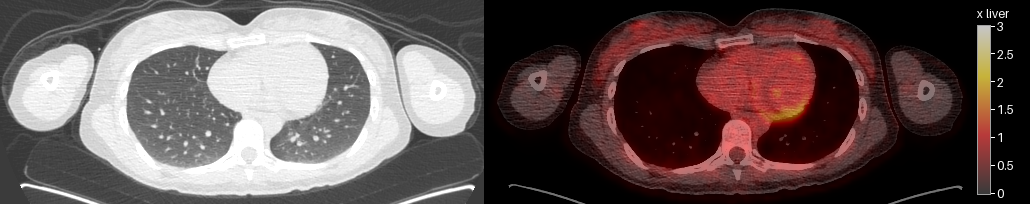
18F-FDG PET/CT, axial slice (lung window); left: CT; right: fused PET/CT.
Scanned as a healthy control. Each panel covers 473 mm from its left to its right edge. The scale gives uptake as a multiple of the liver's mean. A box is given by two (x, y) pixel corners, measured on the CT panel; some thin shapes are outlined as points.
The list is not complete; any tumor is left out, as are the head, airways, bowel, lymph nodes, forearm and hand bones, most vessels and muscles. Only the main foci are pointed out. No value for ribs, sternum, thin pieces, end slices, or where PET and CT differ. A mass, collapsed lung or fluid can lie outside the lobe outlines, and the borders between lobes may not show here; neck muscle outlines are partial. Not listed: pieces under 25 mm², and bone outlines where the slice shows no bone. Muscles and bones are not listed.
Thoracic level.
Left lower lobe (270, 60)-(370, 163): mean uptake 0.3 times the liver's. The right lower lobe is at (127, 86)-(241, 168), mean uptake 0.3 times the liver's. The right middle lobe is at (128, 46)-(224, 92), mean uptake 0.2 times the liver's. Left upper lobe: (311, 43)-(356, 77). Myocardium: outline (298, 45) (309, 45) (319, 51) (328, 70) (322, 98) (306, 112) (292, 112) (284, 105) (305, 105) (320, 87) (320, 62) (312, 53) (305, 50) (296, 53) (272, 79) (271, 89) (264, 81) (267, 71). The left atrium is at (266, 91)-(280, 104). Right atrium, (209, 62)-(260, 107), mean uptake 0.8 times the liver's. Left ventricle, (272, 51)-(320, 106), mean uptake 1.0 times the liver's. Right ventricle, (233, 45)-(294, 78), mean uptake 0.8 times the liver's. Aorta (262, 115)-(283, 135): mean uptake 0.9 times the liver's.